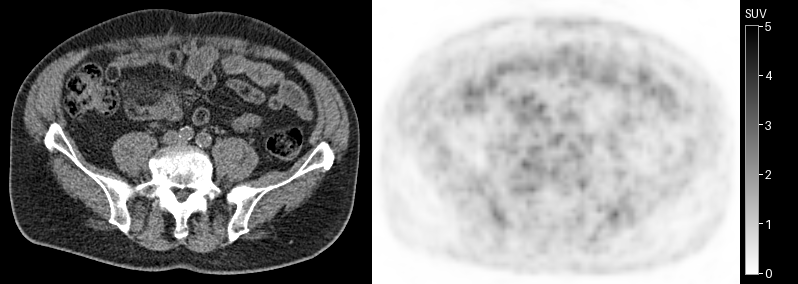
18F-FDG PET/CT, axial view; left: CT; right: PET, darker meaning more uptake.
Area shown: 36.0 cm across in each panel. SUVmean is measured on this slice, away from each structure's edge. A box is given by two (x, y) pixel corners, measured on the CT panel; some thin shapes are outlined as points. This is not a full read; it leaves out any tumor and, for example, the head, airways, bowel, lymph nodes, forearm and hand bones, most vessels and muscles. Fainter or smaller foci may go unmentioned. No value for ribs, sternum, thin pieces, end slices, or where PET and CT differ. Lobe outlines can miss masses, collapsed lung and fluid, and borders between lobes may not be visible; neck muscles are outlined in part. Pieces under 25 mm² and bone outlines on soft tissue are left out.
Pelvis.
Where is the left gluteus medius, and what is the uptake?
At (252, 168)-(322, 224); SUVmean 0.9.
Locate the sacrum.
At (227, 187)-(240, 203) and (124, 184)-(133, 195).
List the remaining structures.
Right ilium: outline (53, 122) (59, 124) (74, 154) (86, 167) (104, 178) (123, 182) (129, 216) (126, 234) (116, 224) (110, 223) (112, 212) (103, 188) (71, 158) (44, 143); SUVmean 1.3
Left iliac vein: (178, 139)-(188, 144)
Left deep back muscles: (189, 215)-(223, 251); SUVmean 1.0
Right iliacus: (86, 162)-(112, 175)
Right gluteus maximus: (89, 221)-(106, 229)
Vertebra: (138, 151)-(219, 237); SUVmean 1.4
Left common iliac artery: (195, 131)-(211, 147)
Right gluteus medius: (49, 155)-(108, 215); SUVmean 0.9
Left ilium: outline (323, 141) (334, 156) (331, 166) (309, 170) (261, 195) (246, 221) (248, 231) (229, 241) (227, 227) (237, 211) (241, 187) (268, 187) (290, 178); SUVmean 1.3
Right iliac vein: (163, 131)-(177, 143)
Right deep back muscles: (134, 205)-(174, 247); SUVmean 0.9
Left psoas: (214, 138)-(254, 178); SUVmean 0.9
Left iliacus: outline (306, 155) (299, 166) (285, 177) (257, 186) (249, 184) (252, 179) (259, 178) (264, 173) (290, 167)
Right common iliac artery: (178, 125)-(193, 140)
Right psoas: (113, 133)-(154, 172); SUVmean 1.2